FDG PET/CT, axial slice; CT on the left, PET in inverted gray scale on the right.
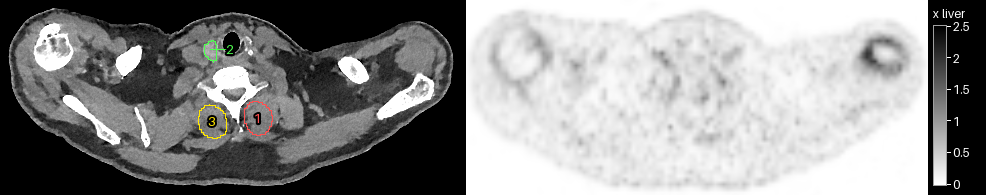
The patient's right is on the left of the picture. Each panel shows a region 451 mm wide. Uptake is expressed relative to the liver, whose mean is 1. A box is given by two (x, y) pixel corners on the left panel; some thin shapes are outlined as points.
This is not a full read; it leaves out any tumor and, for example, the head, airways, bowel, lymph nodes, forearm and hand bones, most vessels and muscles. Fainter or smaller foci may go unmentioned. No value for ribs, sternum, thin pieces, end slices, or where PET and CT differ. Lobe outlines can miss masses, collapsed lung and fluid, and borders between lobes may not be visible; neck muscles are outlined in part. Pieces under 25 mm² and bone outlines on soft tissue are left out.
The slice passes through the lower neck.
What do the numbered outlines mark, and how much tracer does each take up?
1: left deep back muscles (part), mean uptake 0.3 times the liver's
2: right thyroid lobe
3: right deep back muscles (part), mean uptake 0.3 times the liver's
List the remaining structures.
Left thyroid lobe: (254, 44)-(258, 51)
Left clavicle: (336, 55)-(365, 82); mean uptake 0.3 times the liver's
Right clavicle: (116, 30)-(146, 72); mean uptake 0.4 times the liver's
Right humerus: (32, 23)-(75, 72); mean uptake 0.2 times the liver's
Left scapula: outline (420, 78) (430, 84) (431, 96) (428, 99) (371, 123) (371, 118) (389, 100) (411, 89); mean uptake 0.3 times the liver's
Right scapula: outline (65, 97) (77, 97) (102, 124) (120, 138) (120, 145) (111, 145) (102, 140) (96, 124) (71, 108) (65, 102) and (136, 116)-(147, 146); mean uptake 0.3 times the liver's
Vertebra: (202, 70)-(267, 111); mean uptake 0.3 times the liver's
There is a focus of increased uptake in the left arm or shoulder (peak uptake 2.0 times the liver's mean), at (396, 45)-(414, 67).